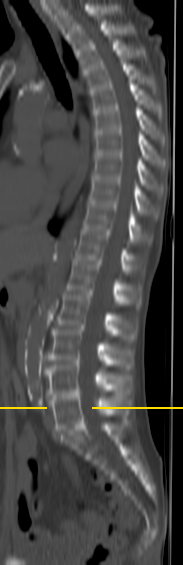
The yellow line on this side view shows where the following axial slice lies.
Level: L5.
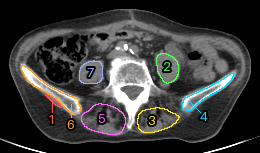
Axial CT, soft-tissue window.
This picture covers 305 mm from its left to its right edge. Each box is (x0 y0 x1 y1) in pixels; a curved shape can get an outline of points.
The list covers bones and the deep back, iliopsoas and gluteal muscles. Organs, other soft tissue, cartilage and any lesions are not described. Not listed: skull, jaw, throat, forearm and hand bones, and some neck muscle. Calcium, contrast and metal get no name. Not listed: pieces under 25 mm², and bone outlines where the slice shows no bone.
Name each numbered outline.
1: right gluteus medius
2: left psoas
3: left deep back muscles
4: left ilium
5: right deep back muscles
6: right ilium
7: right psoas
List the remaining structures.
L5 vertebra: outline 122,60 143,63 152,83 161,91 147,96 147,100 134,113 129,128 129,115 124,103 113,94 104,96 101,93 110,83 114,63